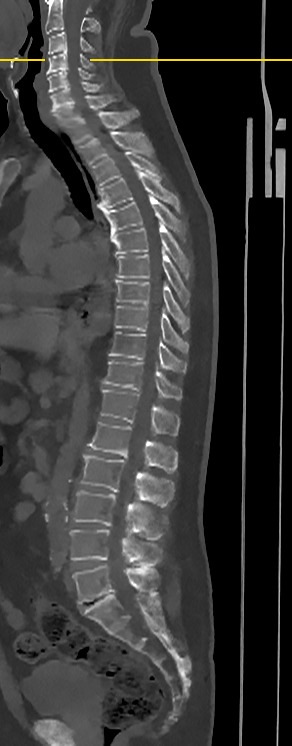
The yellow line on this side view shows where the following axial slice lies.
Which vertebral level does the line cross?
Level: C4.
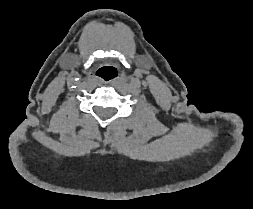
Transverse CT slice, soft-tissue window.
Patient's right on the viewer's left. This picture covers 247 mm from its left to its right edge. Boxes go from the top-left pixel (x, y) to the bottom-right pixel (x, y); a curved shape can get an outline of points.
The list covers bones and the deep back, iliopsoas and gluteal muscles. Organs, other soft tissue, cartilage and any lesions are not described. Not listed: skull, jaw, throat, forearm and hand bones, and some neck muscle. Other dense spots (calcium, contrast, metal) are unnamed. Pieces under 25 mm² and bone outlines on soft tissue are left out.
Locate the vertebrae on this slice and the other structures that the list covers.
C4 vertebra: (75, 87) to (137, 129)